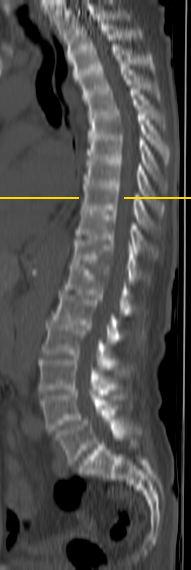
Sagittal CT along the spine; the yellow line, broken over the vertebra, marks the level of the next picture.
The slice is at T9.
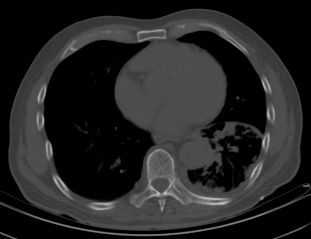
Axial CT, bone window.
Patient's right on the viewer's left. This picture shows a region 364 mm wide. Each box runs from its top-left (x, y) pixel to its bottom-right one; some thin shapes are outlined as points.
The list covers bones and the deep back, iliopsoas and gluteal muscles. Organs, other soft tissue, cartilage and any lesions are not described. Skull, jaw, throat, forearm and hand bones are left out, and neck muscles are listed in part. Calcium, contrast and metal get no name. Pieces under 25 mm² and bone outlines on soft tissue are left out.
Anatomy:
- Part of T8: (159, 199) to (164, 209)
- T9 vertebra: outline (157, 149) (165, 151) (172, 158) (173, 185) (186, 197) (188, 203) (183, 204) (169, 194) (143, 199) (138, 206) (134, 201) (149, 184) (147, 161) (149, 155)
- Left 4th rib: (222, 32) to (248, 54)
- Left 5th rib: (262, 77) to (270, 94)
- Left 6th rib: (267, 107) to (274, 123)
- Left 7th rib: (262, 134) to (269, 151)
- Left 8th rib: (246, 163) to (261, 188)
- Left 9th rib: outline (177, 179) (184, 187) (198, 196) (230, 200) (224, 204) (203, 204) (191, 201) (176, 184)
- Right 4th rib: (61, 43) to (74, 59)
- Right 5th rib: (38, 86) to (45, 104)
- Right 6th rib: (37, 113) to (43, 130)
- Right 7th rib: (46, 141) to (52, 160)
- Right 8th rib: (53, 176) to (72, 199)
- Right 9th rib: outline (142, 181) (145, 181) (145, 183) (128, 203) (107, 209) (90, 207) (91, 203) (120, 201) (132, 194)
- Sternum: (136, 29) to (167, 41)
- Left deep back muscles: (166, 200) to (200, 217)
- Right deep back muscles: (121, 201) to (158, 218)